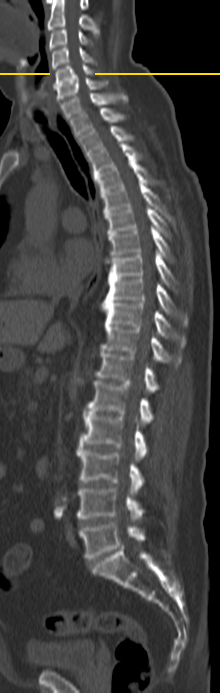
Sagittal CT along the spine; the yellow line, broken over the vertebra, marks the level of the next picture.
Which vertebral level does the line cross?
The slice is at C5.
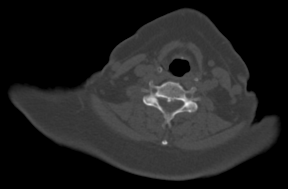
Transverse CT slice, bone window.
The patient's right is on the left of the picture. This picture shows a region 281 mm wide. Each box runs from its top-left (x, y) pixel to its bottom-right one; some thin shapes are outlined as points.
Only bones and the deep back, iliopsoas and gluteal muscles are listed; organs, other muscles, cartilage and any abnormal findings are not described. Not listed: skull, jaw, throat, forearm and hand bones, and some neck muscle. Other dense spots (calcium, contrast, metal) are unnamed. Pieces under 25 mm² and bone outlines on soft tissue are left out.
C5: (142, 82) to (198, 125).